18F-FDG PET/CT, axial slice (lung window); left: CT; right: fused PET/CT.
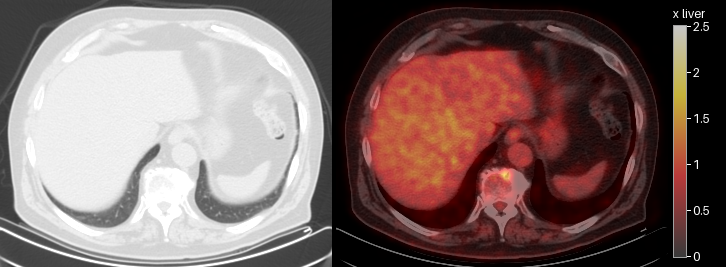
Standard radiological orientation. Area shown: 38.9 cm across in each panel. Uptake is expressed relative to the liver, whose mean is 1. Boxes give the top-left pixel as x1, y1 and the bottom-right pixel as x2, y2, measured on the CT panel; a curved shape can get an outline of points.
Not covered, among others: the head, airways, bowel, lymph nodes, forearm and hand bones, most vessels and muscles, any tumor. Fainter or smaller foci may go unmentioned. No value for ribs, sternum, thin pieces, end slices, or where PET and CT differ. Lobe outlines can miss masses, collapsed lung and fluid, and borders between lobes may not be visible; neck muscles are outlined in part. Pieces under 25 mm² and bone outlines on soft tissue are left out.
Lower chest and upper abdomen.
Structures:
Liver: x1=35 y1=51 x2=197 y2=207; here 1.0 times the whole liver's mean
Left lower lobe: outline 294,100 299,124 297,148 280,196 270,207 242,221 220,222 204,215 195,202 200,161 206,166 208,185 212,193 225,202 247,202 262,197 276,187 289,164 298,134; mean uptake 0.3 times the liver's
Right lower lobe: outline 155,144 160,148 139,172 137,202 129,216 120,224 107,228 84,224 63,212 45,192 44,188 58,202 77,211 98,211 106,208 121,196 132,171; mean uptake 0.4 times the liver's
Spleen: x1=217 y1=161 x2=270 y2=197; mean uptake 0.6 times the liver's
Stomach: x1=204 y1=121 x2=230 y2=158
Aorta: x1=172 y1=143 x2=197 y2=166; mean uptake 0.8 times the liver's
Inferior vena cava: x1=136 y1=125 x2=158 y2=148; mean uptake 0.8 times the liver's
Left deep back muscles: x1=170 y1=220 x2=213 y2=242; mean uptake 0.4 times the liver's
Right deep back muscles: x1=118 y1=220 x2=160 y2=241; mean uptake 0.4 times the liver's
Vertebrae (parts of two levels): x1=145 y1=169 x2=185 y2=212 and x1=152 y1=212 x2=179 y2=234; mean uptake 1.0 times the liver's
Right ribs: x1=34 y1=87 x2=43 y2=109 and x1=26 y1=138 x2=34 y2=164 and x1=130 y1=197 x2=147 y2=222 and outline 56,209 79,225 101,233 90,235 77,229 66,222 56,212
Left ribs: x1=273 y1=58 x2=290 y2=75 and x1=299 y1=104 x2=305 y2=131 and x1=288 y1=157 x2=297 y2=183 and x1=181 y1=196 x2=198 y2=218 and x1=226 y1=217 x2=261 y2=232